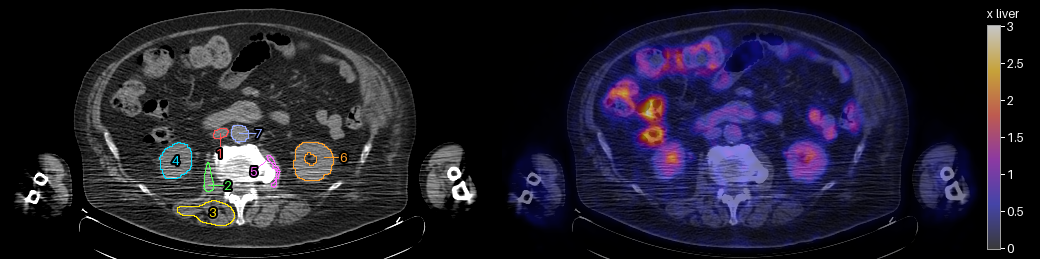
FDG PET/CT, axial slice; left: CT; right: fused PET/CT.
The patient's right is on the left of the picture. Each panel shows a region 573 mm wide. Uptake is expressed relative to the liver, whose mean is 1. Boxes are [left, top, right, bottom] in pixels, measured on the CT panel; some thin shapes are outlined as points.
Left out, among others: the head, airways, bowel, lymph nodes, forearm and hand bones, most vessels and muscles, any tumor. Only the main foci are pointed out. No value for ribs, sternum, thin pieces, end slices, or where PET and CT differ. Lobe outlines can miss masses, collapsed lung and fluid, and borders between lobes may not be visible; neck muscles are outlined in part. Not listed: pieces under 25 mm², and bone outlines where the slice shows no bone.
The slice passes through the abdomen.
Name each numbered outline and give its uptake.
1: inferior vena cava
2: right psoas
3: right deep back muscles, mean uptake 0.3 times the liver's
4: right kidney, mean uptake 1.2 times the liver's
5: left psoas
6: left kidney, mean uptake 1.1 times the liver's
7: aorta, mean uptake 0.8 times the liver's
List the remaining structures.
Left deep back muscles: [246, 198, 304, 226]; mean uptake 0.2 times the liver's
Vertebrae (parts of two levels): [220, 148, 263, 170] and [250, 188, 257, 198] and [224, 189, 230, 200] and [229, 194, 252, 224]
Right rib: [139, 185, 150, 195]
Left ribs: [361, 146, 369, 162] and [329, 183, 340, 190]
On PET there is increased uptake at [177, 156, 181, 159], in or next to the right kidney (peak uptake 2.2 times the liver's mean).
There is increased uptake outside the named organs at [148, 99, 168, 119] and [125, 90, 134, 96] (brightest of these: peak over 3 x liver, where the scale ends). Uptake is also increased at [149, 128, 168, 141] (peak uptake 2.4 times the liver's mean).